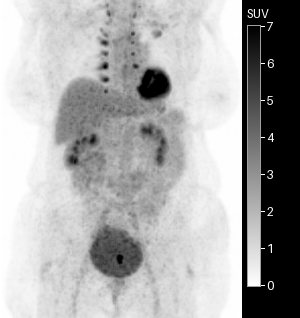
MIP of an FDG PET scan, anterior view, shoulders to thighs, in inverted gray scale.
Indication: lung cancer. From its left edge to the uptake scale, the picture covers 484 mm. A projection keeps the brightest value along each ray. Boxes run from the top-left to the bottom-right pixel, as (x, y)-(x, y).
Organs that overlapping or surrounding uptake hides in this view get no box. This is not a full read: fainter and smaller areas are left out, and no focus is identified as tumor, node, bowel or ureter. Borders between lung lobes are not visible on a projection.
Visible uptake, head to foot:
- Heart: (108, 56)-(174, 110); peak above SUV 7, the top of the scale
- Liver: (55, 78)-(150, 147); projected value about SUV 3.3
- Spleen: (142, 104)-(186, 131); projected value about SUV 2.3
- Left kidney: (135, 121)-(171, 174); peak SUV 6.0 in this picture
- Right kidney: (61, 130)-(105, 174); peak SUV 6.6 in this picture
- Urinary bladder: (88, 226)-(144, 281); peak above SUV 7, the top of the scale
Focal uptake in the chest, right of the midline, at (99, 61)-(108, 69): peak above SUV 7, the top of the scale. There is a focus of increased uptake over the left lower lobe (peak SUV 6.2 in this picture), at (131, 63)-(139, 69). Focal uptake in the chest, right of the midline, at (101, 76)-(109, 83): peak SUV 6.2 in this picture. There is a focus of increased uptake in the chest, right of the midline (peak SUV 5.9 in this picture), at (100, 40)-(108, 45).